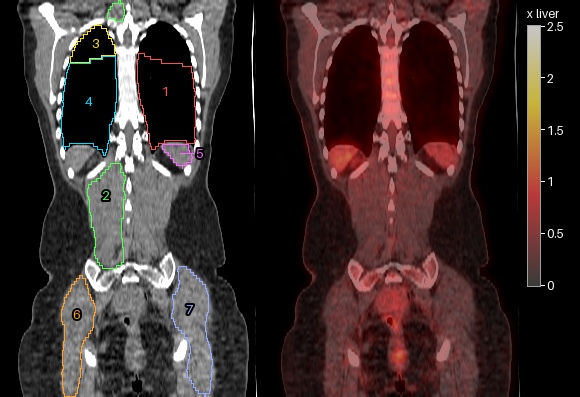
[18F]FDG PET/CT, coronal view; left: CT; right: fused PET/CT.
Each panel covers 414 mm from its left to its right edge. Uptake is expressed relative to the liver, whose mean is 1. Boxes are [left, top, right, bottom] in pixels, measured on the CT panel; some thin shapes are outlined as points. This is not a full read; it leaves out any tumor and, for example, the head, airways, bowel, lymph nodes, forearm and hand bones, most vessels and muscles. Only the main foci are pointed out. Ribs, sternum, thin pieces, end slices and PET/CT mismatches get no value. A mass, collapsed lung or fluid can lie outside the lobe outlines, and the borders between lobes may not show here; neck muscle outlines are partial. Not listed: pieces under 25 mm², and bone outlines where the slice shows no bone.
The plane lies in the back part of the trunk.
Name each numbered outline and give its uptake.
1: left lower lobe, mean uptake 0.3 times the liver's
2: right deep back muscles, mean uptake 0.3 times the liver's
3: right upper lobe, mean uptake 0.3 times the liver's
4: right lower lobe, mean uptake 0.2 times the liver's
5: spleen, mean uptake 0.8 times the liver's
6: right gluteus maximus, mean uptake 0.3 times the liver's
7: left gluteus maximus, mean uptake 0.3 times the liver's
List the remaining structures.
Liver: [68, 144, 93, 171]; here 1.0 times the whole liver's mean
Left upper lobe: [139, 22, 191, 65]; mean uptake 0.2 times the liver's
Left deep back muscles: [132, 163, 168, 265] and [132, 0, 147, 21]; mean uptake 0.3 times the liver's
Left ilium: [160, 253, 174, 287]; mean uptake 0.5 times the liver's
Left ischium: [173, 341, 186, 362]
Right ilium: [85, 259, 99, 290]; mean uptake 0.6 times the liver's
Right ischium: [85, 350, 95, 365]
Sacrum: outline 127,263 135,263 136,266 150,266 151,269 156,269 161,275 159,287 154,287 154,284 147,277 140,274 133,265 127,265 and [98, 266, 124, 290] and [122, 272, 138, 283]; mean uptake 0.6 times the liver's
Left scapula: outline 196,13 202,13 200,33 205,56 203,87 203,50 200,34 187,21 187,19 192,19; mean uptake 0.3 times the liver's
Right scapula: outline 44,3 49,3 52,6 53,18 58,27 63,28 64,31 67,28 71,31 71,33 64,33 63,37 60,37 55,44 50,78 52,96 55,97 54,102 50,102 50,69 55,34 45,16 40,12 40,6 43,6; mean uptake 0.3 times the liver's
Vertebrae (parts of 14 levels): [127, 3, 129, 12] and [124, 13, 132, 21] and [108, 19, 126, 30] and [129, 22, 145, 30] and [117, 31, 124, 49] and [130, 31, 137, 49] and [118, 50, 134, 62] and [119, 63, 134, 74] and [119, 75, 135, 87] and [119, 88, 137, 99] and [118, 100, 137, 115] and [119, 116, 137, 127] and [117, 131, 124, 146] and [133, 131, 140, 149] and [115, 147, 123, 162] and [138, 153, 143, 162] and [124, 156, 133, 171] and [127, 178, 130, 190] and [125, 200, 131, 208]; mean uptake 0.9 times the liver's
Right ribs: [81, 19, 103, 30] and [110, 31, 113, 37] and [70, 38, 76, 49] and [115, 47, 118, 55] and [64, 56, 68, 68] and [60, 78, 63, 87] and [58, 94, 61, 102] and [57, 109, 60, 121] and [115, 113, 118, 124] and [56, 128, 60, 137] and [110, 131, 115, 140] and [60, 147, 63, 158] and [88, 163, 104, 177] and [68, 169, 72, 177]
Left ribs: [148, 19, 154, 27] and [176, 25, 186, 37] and [140, 34, 144, 40] and [187, 41, 193, 52] and [135, 47, 138, 52] and [191, 56, 196, 68] and [194, 72, 197, 80] and [196, 88, 199, 96] and [196, 103, 199, 115] and [138, 113, 143, 121] and [196, 119, 200, 130] and [142, 131, 147, 140] and [195, 141, 198, 152] and [152, 159, 169, 174] and [185, 166, 190, 174]